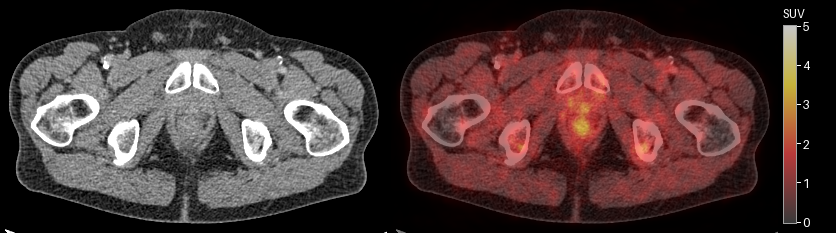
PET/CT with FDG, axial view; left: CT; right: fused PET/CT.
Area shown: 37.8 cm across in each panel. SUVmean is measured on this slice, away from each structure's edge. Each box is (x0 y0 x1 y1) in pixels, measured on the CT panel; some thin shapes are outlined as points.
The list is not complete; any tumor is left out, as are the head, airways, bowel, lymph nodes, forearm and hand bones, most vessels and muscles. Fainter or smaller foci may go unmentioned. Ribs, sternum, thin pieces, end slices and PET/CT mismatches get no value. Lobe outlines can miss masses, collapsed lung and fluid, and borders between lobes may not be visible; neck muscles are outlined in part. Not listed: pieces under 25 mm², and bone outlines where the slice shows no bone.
Pelvis.
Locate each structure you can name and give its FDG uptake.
Right femoral artery at (104 55 112 63). Left gluteus maximus (201 158 332 206): SUVmean 0.9. Right gluteus maximus, (44 150 171 203), SUVmean 0.9. The left iliopsoas is at (285 67 314 94), SUVmean 1.1. Right iliopsoas, (75 64 101 88), SUVmean 1.2. Left ischium (242 120 271 163): SUVmean 1.6. Left pubic bone (193 63 218 94): SUVmean 1.6. Right ischium (108 120 138 165): SUVmean 1.5. Right pubic bone (165 61 191 94): SUVmean 1.6. Left femur, (283 99 348 156), SUVmean 0.6. Right femur, (31 93 99 146), SUVmean 0.7.